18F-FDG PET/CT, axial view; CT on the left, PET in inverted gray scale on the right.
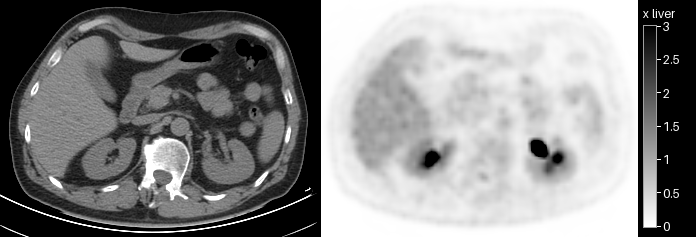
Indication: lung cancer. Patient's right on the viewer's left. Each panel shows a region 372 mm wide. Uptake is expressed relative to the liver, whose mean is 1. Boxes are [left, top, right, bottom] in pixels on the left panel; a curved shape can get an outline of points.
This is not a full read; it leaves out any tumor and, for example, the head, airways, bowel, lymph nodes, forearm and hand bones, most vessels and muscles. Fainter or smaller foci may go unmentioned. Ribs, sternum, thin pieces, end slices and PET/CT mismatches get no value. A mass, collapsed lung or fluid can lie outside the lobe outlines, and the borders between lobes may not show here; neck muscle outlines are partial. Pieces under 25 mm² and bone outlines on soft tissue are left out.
Abdominal level.
Anatomy and uptake:
- Gallbladder: [86, 62, 114, 100]; mean uptake 0.5 times the liver's
- Left kidney: [202, 140, 254, 184]; mean uptake 1.4 times the liver's
- Right kidney: [82, 137, 136, 178]; mean uptake 1.4 times the liver's
- Liver: [31, 36, 117, 177] and [119, 41, 176, 62]; mean uptake on this slice 1.0 times the whole liver's mean
- Pancreas: [145, 85, 168, 108]; mean uptake 0.7 times the liver's
- Spleen: [257, 110, 283, 162]; mean uptake 0.6 times the liver's
- Stomach: outline 198,42 212,42 218,46 218,61 209,66 180,70 146,89 133,84 133,77 137,73 160,67 183,49; mean uptake 0.4 times the liver's
- Aorta: [170, 118, 188, 135]; mean uptake 0.7 times the liver's
- Inferior vena cava: [133, 113, 158, 125]
- Left deep back muscles: [159, 198, 217, 216]; mean uptake 0.3 times the liver's
- Right deep back muscles: [79, 184, 147, 208]; mean uptake 0.3 times the liver's
- Vertebra: [139, 138, 189, 199]; mean uptake 0.7 times the liver's
- Right ribs: [48, 53, 58, 65] and [31, 82, 37, 95] and [25, 125, 29, 142] and [49, 177, 61, 187] and [102, 186, 117, 191]
- Left ribs: [285, 90, 291, 103] and [285, 127, 290, 142] and [255, 172, 268, 186] and [204, 195, 225, 199]
On PET there is increased uptake at [209, 139, 227, 158] and [225, 152, 242, 171], in or next to the left kidney (brightest of these: peak over 3 x liver, where the scale ends). Increased uptake in or close to the right kidney lies at [99, 150, 119, 168]; peak over 3 x liver, where the scale ends.